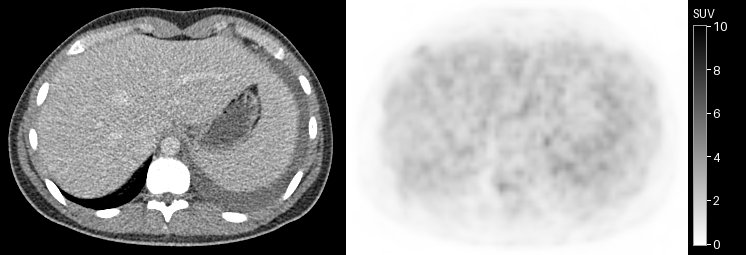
18F-FDG PET/CT, axial slice; left: CT; right: PET, darker meaning more uptake.
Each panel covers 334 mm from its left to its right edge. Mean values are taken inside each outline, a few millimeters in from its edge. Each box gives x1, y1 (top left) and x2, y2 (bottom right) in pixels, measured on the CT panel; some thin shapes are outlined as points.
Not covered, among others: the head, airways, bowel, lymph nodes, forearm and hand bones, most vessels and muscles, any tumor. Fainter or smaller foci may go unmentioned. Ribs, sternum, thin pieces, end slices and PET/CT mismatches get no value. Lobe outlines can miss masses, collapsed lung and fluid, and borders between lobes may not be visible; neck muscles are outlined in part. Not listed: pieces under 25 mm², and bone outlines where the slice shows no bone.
Level of the lung bases and upper abdomen.
Structures:
- Liver: x1=37 y1=34 x2=267 y2=198; mean SUV 2.1
- Lower lobe of the right lung: outline 148,162 142,186 125,203 94,209 67,198 66,194 77,200 97,200 121,190 127,193
- Spleen: x1=198 y1=74 x2=297 y2=190; mean SUV 2.5, above the liver
- Stomach with its contents: x1=192 y1=90 x2=256 y2=155; mean SUV 2.1; within 1 cm of its outline or inside it: SUV up to 4.2 here
- Aorta: x1=161 y1=136 x2=179 y2=155; mean SUV 1.6, below the liver
- IVC: x1=138 y1=131 x2=151 y2=144
- Left paraspinal muscles: x1=172 y1=208 x2=223 y2=233; mean SUV 0.7
- Right paraspinal muscles: x1=115 y1=207 x2=162 y2=232; mean SUV 0.7
- Vertebra: x1=146 y1=160 x2=188 y2=192 and x1=148 y1=202 x2=187 y2=221
- Right ribs: x1=71 y1=42 x2=82 y2=52 and x1=38 y1=83 x2=48 y2=102 and x1=31 y1=130 x2=36 y2=147 and x1=46 y1=179 x2=63 y2=203 and x1=95 y1=210 x2=116 y2=216
- Left ribs: x1=300 y1=76 x2=308 y2=92 and x1=309 y1=117 x2=316 y2=136 and x1=285 y1=171 x2=302 y2=198 and x1=224 y1=213 x2=245 y2=221